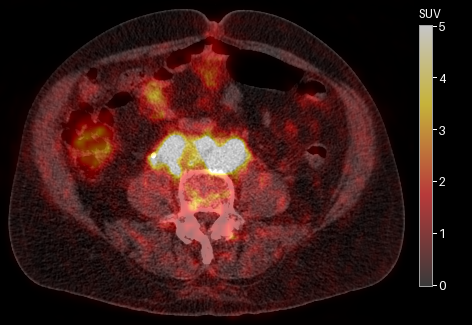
18F-FDG PET/CT, axial view; PET fused with CT.
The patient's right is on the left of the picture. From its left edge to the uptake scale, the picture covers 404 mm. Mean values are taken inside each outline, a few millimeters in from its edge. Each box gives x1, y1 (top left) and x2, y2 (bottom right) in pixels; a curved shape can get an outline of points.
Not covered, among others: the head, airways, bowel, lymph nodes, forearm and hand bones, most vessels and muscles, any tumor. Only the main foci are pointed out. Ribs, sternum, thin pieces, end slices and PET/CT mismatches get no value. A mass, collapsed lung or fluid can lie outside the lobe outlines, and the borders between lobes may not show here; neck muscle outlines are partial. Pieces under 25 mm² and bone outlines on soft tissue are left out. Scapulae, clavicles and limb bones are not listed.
The slice passes through the abdomen.
Outlined structures:
Left iliac artery: x1=197 y1=140 x2=209 y2=148 and x1=214 y1=141 x2=226 y2=150
Right iliac artery: x1=162 y1=137 x2=181 y2=156; no mean, as the focus overlaps it
Left deep back muscles: x1=216 y1=229 x2=278 y2=279; SUVmean 0.8
Right deep back muscles: x1=133 y1=231 x2=198 y2=277; SUVmean 0.8
Left psoas: x1=239 y1=169 x2=286 y2=214; SUVmean 1.0
Right psoas: x1=130 y1=169 x2=173 y2=214; SUVmean 1.2
Vertebrae (parts of two levels): x1=162 y1=171 x2=243 y2=242 and x1=186 y1=225 x2=202 y2=242 and x1=212 y1=225 x2=227 y2=238 and x1=201 y1=239 x2=213 y2=262; SUVmean 1.9
A focus of increased uptake lies at the edge of the right iliac artery, at x1=150 y1=135 x2=185 y2=175; peak above SUV 5, the top of the scale.
Further areas of uptake in the abdomen or pelvis: x1=193 y1=135 x2=247 y2=173; peak above SUV 5, the top of the scale.